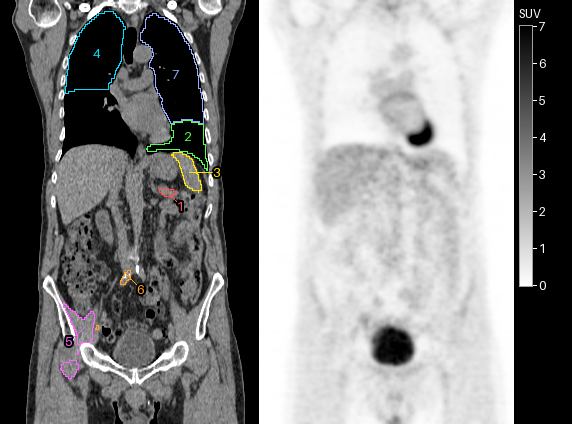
FDG PET/CT, coronal view; CT on the left, PET in inverted gray scale on the right.
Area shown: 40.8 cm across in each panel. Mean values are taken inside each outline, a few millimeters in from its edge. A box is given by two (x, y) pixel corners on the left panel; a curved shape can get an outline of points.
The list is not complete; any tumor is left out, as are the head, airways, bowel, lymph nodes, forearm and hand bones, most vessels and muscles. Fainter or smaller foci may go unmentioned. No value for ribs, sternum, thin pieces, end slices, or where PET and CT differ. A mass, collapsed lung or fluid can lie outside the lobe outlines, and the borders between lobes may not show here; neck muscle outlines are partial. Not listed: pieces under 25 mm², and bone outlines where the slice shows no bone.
The plane lies in the middle of the trunk.
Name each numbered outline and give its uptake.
1: pancreas, SUVmean 1.9, similar to the liver
2: left lower lobe, SUVmean 0.5, well below the liver
3: spleen, SUVmean 1.7, below the liver
4: right upper lobe, SUVmean 0.3, well below the liver
5: right iliopsoas, SUVmean 0.9
6: right iliac or femoral artery
7: left upper lobe, SUVmean 0.4, well below the liver
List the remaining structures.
Left adrenal gland: (150, 180)-(158, 194)
Urinary bladder: (113, 328)-(154, 367); peak above SUV 7, the top of the scale
Liver: (56, 144)-(118, 224) and (124, 161)-(126, 168); SUVmean 2.1
Right lower lobe: (62, 120)-(136, 153); SUVmean 0.2, well below the liver
Right middle lobe: (65, 90)-(120, 130); SUVmean 0.4, well below the liver
Stomach: (145, 152)-(176, 179); SUVmean 2.4, similar to the liver
Myocardium: (150, 120)-(172, 143); above SUV 7, the top of the scale
Left atrium: (122, 94)-(162, 132); SUVmean 1.8, similar to the liver
Left ventricle: (155, 124)-(162, 132)
Aorta: (127, 173)-(142, 239) and (133, 47)-(151, 63); SUVmean 1.6, below the liver
Left common iliac artery: (136, 263)-(144, 279); SUVmean 1.3, below the liver
Left external iliac artery: (168, 323)-(172, 329)
Left external iliac vein: (168, 330)-(173, 342)
Right external iliac or femoral vein: (93, 330)-(97, 344)
Right common iliac vein: (122, 266)-(126, 271)
Inferior vena cava: (108, 150)-(128, 262); SUVmean 1.8, similar to the liver
Pulmonary artery: (121, 69)-(152, 91); SUVmean 1.6, below the liver
Left gluteus medius: (216, 298)-(226, 335); SUVmean 1.0
Right gluteus medius: (41, 311)-(48, 337)
Left gluteus minimus: (208, 300)-(217, 340); SUVmean 1.0
Right gluteus minimus: (49, 296)-(58, 340); SUVmean 0.9
Left iliopsoas: (171, 291)-(207, 374); SUVmean 1.0
Left hip bone: outline (176, 341) (184, 341) (186, 343) (186, 355) (183, 361) (179, 365) (171, 365) (168, 369) (153, 372) (141, 384) (138, 384) (136, 382) (136, 368) (145, 368) (155, 362) (163, 353) (168, 353); SUVmean 1.2
Left ilium: outline (216, 272) (219, 274) (222, 284) (209, 302) (203, 337) (197, 339) (196, 328) (199, 313); SUVmean 1.3
Right hip bone: outline (82, 343) (90, 343) (100, 355) (109, 356) (119, 366) (133, 370) (133, 382) (129, 384) (123, 376) (116, 372) (102, 370) (86, 363) (81, 354); SUVmean 1.2
Right ilium: outline (47, 276) (50, 276) (55, 292) (69, 319) (73, 332) (72, 340) (66, 340) (63, 337) (57, 306) (52, 296) (43, 286) (43, 281); SUVmean 1.2
Left clavicle: (167, 0)-(175, 8)
Right clavicle: (79, 4)-(89, 12)
Left humerus: (198, 0)-(220, 14); SUVmean 0.4
Right humerus: (29, 0)-(60, 27); SUVmean 0.3
Vertebra: (119, 0)-(139, 12); SUVmean 2.5
Right ribs: outline (107, 0) (113, 0) (116, 2) (117, 7) (113, 7) (112, 5) (107, 5) (105, 3) (99, 9) (97, 14) (87, 20) (92, 8) (95, 8) and (69, 36)-(75, 44) and (63, 58)-(67, 68) and (61, 75)-(64, 85) and (59, 90)-(62, 98) and (60, 109)-(62, 117) and (60, 128)-(64, 140) and (55, 150)-(61, 160) and (51, 173)-(55, 181) and (51, 197)-(54, 205)
Left ribs: (141, 4)-(143, 7) and (164, 11)-(175, 22) and (184, 34)-(191, 42) and (194, 53)-(198, 63) and (199, 73)-(203, 82) and (202, 92)-(205, 100) and (204, 111)-(207, 119) and (204, 129)-(209, 142) and (207, 154)-(212, 164) and (208, 174)-(212, 185) and (204, 204)-(211, 217)